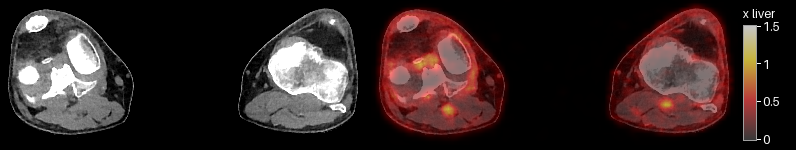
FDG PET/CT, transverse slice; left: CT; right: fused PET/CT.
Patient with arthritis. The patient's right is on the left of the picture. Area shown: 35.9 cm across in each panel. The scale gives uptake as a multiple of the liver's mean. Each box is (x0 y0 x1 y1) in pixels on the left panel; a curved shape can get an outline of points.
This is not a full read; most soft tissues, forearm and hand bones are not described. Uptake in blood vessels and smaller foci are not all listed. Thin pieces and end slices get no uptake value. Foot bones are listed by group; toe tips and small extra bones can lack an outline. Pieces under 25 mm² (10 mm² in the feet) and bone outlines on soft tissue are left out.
Knee region.
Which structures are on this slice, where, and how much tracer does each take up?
| Structure | Location | Uptake |
|---|---|---|
| right femur | (66 34 99 73) and (18 63 39 84) | about 0.1 x liver |
| left fibula | (330 102 346 111) | - |
| right kneecap | (26 16 47 30) | - |
| left tibia | (269 39 348 102) | about 0.1 x liver |
| right tibia | (25 63 97 104) | about 0.2 x liver |
Focal uptake in the right knee region, next to the right tibia, at (45 62 53 67): up to 0.9 x liver. Blood vessels and other physiologic uptake can look like this, as can disease.